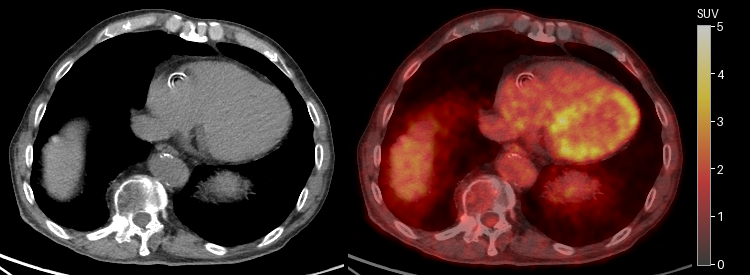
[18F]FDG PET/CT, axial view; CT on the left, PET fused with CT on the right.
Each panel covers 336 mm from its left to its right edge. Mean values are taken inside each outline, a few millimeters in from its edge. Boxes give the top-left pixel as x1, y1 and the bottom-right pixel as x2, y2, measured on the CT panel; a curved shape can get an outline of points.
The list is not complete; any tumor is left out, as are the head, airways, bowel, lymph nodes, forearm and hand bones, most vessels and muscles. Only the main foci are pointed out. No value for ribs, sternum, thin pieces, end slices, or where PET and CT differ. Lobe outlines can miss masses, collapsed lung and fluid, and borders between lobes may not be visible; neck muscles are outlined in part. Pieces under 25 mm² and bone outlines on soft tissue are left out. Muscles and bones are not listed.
Lower chest and upper abdomen.
Liver x1=44 y1=125 x2=83 y2=197: SUVmean 2.3. The left lower lobe is at x1=173 y1=156 x2=308 y2=244, SUVmean 0.7, well below the liver. Right lower lobe, x1=30 y1=90 x2=149 y2=231, SUVmean 0.9, well below the liver. The right middle lobe is at x1=55 y1=31 x2=211 y2=107, SUVmean 0.3, well below the liver. Left upper lobe, outline 218,44 239,45 256,51 282,71 302,98 313,124 314,160 308,175 291,164 267,157 286,143 294,129 294,107 286,91 260,70 224,54, SUVmean 0.4, well below the liver. Spleen at x1=218 y1=178 x2=232 y2=189. Myocardium, outline 260,82 277,88 290,105 291,117 282,137 267,151 239,161 224,161 204,153 197,136 200,115 235,90, SUVmean 2.7, above the liver. The right atrium is at x1=146 y1=74 x2=195 y2=133, SUVmean 1.9, below the liver. The left ventricle is at x1=205 y1=91 x2=282 y2=150, SUVmean 2.3, similar to the liver. Right ventricle x1=180 y1=61 x2=259 y2=117: SUVmean 1.7, below the liver. Aorta, x1=149 y1=155 x2=188 y2=186, SUVmean 1.8, below the liver. Inferior vena cava, x1=132 y1=115 x2=169 y2=140, SUVmean 1.7, below the liver.